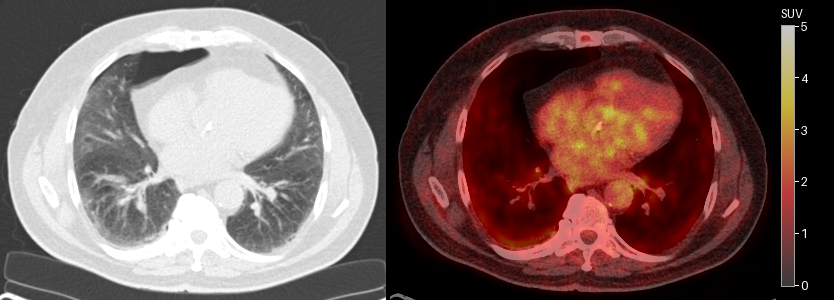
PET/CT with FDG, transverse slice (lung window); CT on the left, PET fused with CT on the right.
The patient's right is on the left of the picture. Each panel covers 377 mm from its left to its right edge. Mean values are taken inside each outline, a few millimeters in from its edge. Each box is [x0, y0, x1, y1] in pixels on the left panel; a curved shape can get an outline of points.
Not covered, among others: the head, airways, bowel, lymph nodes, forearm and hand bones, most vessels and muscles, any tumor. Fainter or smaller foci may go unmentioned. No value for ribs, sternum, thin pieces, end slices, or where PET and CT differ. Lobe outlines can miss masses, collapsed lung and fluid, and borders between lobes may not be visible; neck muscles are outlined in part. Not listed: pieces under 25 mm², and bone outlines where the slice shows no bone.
Chest.
| Structure | Location | Uptake |
|---|---|---|
| left lower lobe | [226, 165, 322, 252] | SUVmean 1.1 |
| right lower lobe | [73, 152, 180, 246] | SUVmean 1.2 |
| right middle lobe | [73, 48, 208, 163] | SUVmean 0.7 |
| left upper lobe | outline 267,56 293,73 313,101 322,133 322,166 290,167 274,174 261,174 247,166 280,143 294,118 294,98 | SUVmean 0.8 |
| myocardium | outline 260,82 280,85 288,92 291,98 288,123 276,143 262,154 241,157 238,150 256,144 269,134 277,121 280,101 271,92 261,92 239,111 229,115 215,111 215,105 | SUVmean 1.6 |
| left atrium | [164, 132, 236, 177] | SUVmean 2.5 |
| right atrium | [147, 90, 191, 140] | SUVmean 2.3 |
| left ventricle | [209, 93, 279, 151] | SUVmean 2.4 |
| right ventricle | [181, 67, 260, 106] | SUVmean 1.8 |
| aorta | [213, 181, 243, 209] | SUVmean 2.3 |
| left deep back muscles | [203, 253, 243, 274] | SUVmean 1.0 |
| right deep back muscles | [150, 252, 191, 269] | SUVmean 1.3 |
| left scapula | [335, 201, 347, 215] | - |
| right scapula | [39, 177, 57, 206] | - |
| sternum | [182, 31, 209, 47] | - |
| vertebrae (parts of two levels) | [166, 195, 228, 255] and [192, 250, 203, 271] | - |
| right ribs | [92, 55, 115, 78] and [66, 110, 75, 143] and [69, 172, 79, 207] and outline 170,223 179,226 181,236 159,254 120,258 110,254 103,246 118,252 145,249 167,234 | - |
| left ribs | [275, 55, 303, 81] and [321, 118, 329, 151] and [314, 182, 326, 220] and outline 221,223 229,237 243,249 267,258 279,257 272,260 250,260 232,253 216,237 | - |